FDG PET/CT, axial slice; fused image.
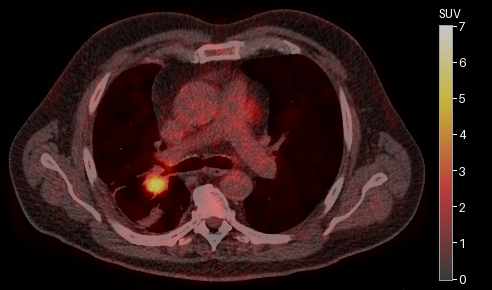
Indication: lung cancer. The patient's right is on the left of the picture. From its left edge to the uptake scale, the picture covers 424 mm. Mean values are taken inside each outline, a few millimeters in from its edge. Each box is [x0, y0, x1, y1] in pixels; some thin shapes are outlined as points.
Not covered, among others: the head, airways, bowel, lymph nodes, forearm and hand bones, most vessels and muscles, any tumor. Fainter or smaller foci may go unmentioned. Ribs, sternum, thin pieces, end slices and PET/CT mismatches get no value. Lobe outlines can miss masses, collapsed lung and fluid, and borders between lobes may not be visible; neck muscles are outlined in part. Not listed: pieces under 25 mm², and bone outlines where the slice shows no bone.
Thoracic level.
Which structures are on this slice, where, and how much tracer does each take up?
Outlined structures:
Lower lobe of the left lung: [245, 178, 313, 232]; mean SUV 0.5
Lower lobe of the right lung: outline 188,197 187,206 173,228 165,231 139,228 173,212
Upper lobe of the left lung: [243, 55, 341, 205]; mean SUV 0.5
Upper lobe of the right lung: [92, 64, 188, 226]; mean SUV 0.6
Aorta: [177, 83, 218, 123] and [220, 170, 253, 199]; mean SUV 1.4
Pulmonary artery: outline 231,83 244,86 245,125 273,161 273,169 268,174 254,171 225,135 191,145 192,140 217,119 223,92; mean SUV 1.5
Left paraspinal muscles: [219, 238, 255, 257]; mean SUV 0.7
Right paraspinal muscles: [174, 238, 208, 257]; mean SUV 0.7
Left scapula: outline 378,173 383,174 386,179 370,187 357,207 324,234 334,218 346,214 358,202 365,184
Right scapula: outline 44,154 53,159 71,185 73,193 92,207 99,214 100,220 72,197 59,172 43,165 41,157
Sternum: [199, 41, 240, 63]
Vertebrae (parts of two levels): [194, 184, 230, 217] and [196, 223, 207, 231] and [219, 223, 230, 231] and [196, 229, 230, 249] and [237, 237, 247, 242] and [180, 238, 190, 243]; mean SUV 1.3
Right ribs: [90, 73, 108, 113] and [85, 149, 95, 185] and outline 193,212 198,218 197,223 173,244 137,243 114,226 116,223 137,235 161,236 188,223
Left ribs: [291, 45, 299, 53] and [340, 90, 351, 148] and [324, 179, 341, 211] and outline 231,212 239,224 253,231 277,236 286,234 288,237 280,242 255,243 233,226 229,220
A focus of increased uptake lies in the chest, right of the midline, next to the upper lobe of the right lung, at [145, 174, 166, 194]; SUV up to 5.6 here. A focus of increased uptake lies in the chest, right of the midline, at [165, 162, 170, 170]; SUV up to 3.1 here.